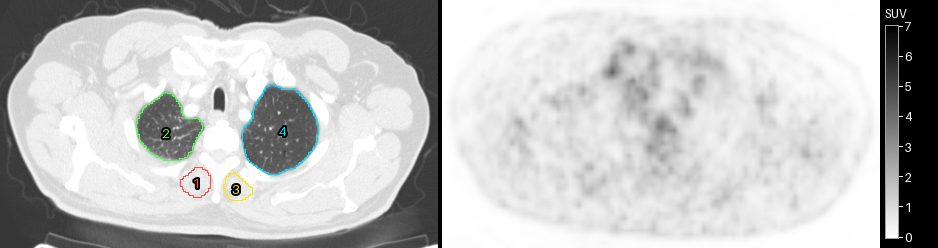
FDG PET/CT, axial view (lung window); left: CT; right: PET, darker meaning more uptake.
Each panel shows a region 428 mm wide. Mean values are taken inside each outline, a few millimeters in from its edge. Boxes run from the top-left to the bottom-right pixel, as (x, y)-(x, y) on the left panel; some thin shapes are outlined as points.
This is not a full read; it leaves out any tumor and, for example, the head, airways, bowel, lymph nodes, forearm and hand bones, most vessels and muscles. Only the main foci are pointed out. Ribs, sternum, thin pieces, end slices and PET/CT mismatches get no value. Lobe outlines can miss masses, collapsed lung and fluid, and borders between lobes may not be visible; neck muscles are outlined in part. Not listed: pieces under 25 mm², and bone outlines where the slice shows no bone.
Level of the thoracic inlet.
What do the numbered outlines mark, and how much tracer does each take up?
1: right deep back muscles, SUVmean 1.1
2: right upper lobe, SUVmean 0.8
3: left deep back muscles, SUVmean 0.9
4: left upper lobe, SUVmean 0.7
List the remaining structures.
Left thyroid lobe: (230, 83)-(234, 91)
Left clavicle: (238, 52)-(266, 75); SUVmean 1.8
Right clavicle: (171, 47)-(204, 74); SUVmean 1.4
Left scapula: outline (368, 136) (373, 138) (374, 145) (358, 153) (353, 169) (344, 179) (345, 194) (356, 206) (352, 211) (346, 211) (342, 189) (328, 184) (347, 168) (354, 142) and (275, 183)-(326, 202); SUVmean 1.2
Right scapula: outline (69, 115) (82, 121) (90, 147) (100, 158) (138, 175) (146, 185) (130, 181) (115, 168) (104, 168) (90, 161) (78, 179) (77, 189) (68, 188) (66, 182) (72, 172) (76, 141) (60, 130) (59, 122); SUVmean 1.3
Sternum: (186, 37)-(261, 67)
Vertebrae (parts of two levels): (203, 121)-(238, 151) and outline (203, 153) (216, 164) (222, 164) (226, 159) (239, 161) (238, 165) (222, 176) (218, 200) (213, 200) (213, 175) (200, 160) and (240, 169)-(255, 182); SUVmean 2.1
Right ribs: (145, 81)-(164, 100) and (126, 121)-(138, 148) and (156, 166)-(179, 174)
Left ribs: (264, 47)-(269, 54) and (273, 65)-(285, 83) and (311, 95)-(327, 123) and (300, 141)-(327, 172) and (248, 164)-(270, 180)